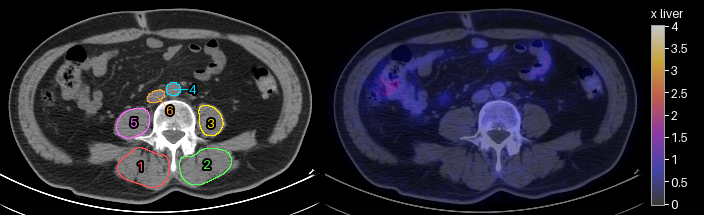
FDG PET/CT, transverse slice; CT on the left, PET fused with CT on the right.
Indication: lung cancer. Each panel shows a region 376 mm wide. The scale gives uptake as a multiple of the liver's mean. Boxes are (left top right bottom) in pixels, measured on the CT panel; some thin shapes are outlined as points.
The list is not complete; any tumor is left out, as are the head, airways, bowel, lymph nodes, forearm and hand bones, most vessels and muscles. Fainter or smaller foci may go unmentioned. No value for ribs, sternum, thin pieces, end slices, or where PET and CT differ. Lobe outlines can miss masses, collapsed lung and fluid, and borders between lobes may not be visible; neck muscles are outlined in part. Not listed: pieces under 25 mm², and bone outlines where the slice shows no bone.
The slice passes through the abdomen.
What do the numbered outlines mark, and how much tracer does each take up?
1: right deep back muscles, mean uptake 0.2 times the liver's
2: left deep back muscles, mean uptake 0.3 times the liver's
3: left psoas, mean uptake 0.2 times the liver's
4: aorta
5: right psoas, mean uptake 0.3 times the liver's
6: inferior vena cava
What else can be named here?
Vertebrae (parts of two levels): outline 174,100 191,109 195,122 193,132 202,140 195,143 191,153 188,153 185,142 180,143 174,151 172,169 172,152 166,145 155,148 148,142 135,138 148,136 153,130 156,109 162,103 and (182 144 185 151); mean uptake 0.7 times the liver's